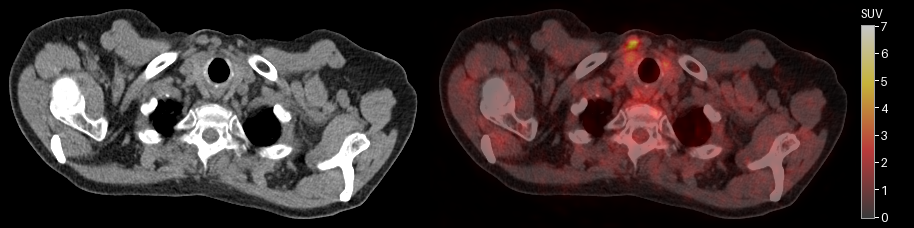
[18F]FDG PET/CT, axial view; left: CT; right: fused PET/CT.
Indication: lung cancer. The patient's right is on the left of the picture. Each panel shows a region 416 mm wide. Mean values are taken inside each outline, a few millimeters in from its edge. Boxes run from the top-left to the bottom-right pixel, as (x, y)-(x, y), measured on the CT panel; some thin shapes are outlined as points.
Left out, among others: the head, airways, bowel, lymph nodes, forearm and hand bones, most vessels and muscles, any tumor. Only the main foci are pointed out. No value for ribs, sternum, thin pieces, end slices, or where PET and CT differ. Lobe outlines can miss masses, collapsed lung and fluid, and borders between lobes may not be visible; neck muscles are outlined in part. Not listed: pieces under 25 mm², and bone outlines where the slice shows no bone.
Level of the thoracic inlet.
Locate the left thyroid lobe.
At (232, 63)-(242, 87).
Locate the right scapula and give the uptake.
At (55, 99)-(106, 139) and (51, 135)-(64, 162); SUVmean 0.9.
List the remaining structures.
Right upper lobe: (153, 103)-(177, 132)
Left scapula: outline (356, 132) (363, 134) (369, 144) (351, 161) (352, 191) (347, 200) (342, 200) (340, 194) (345, 181) (341, 169) (324, 170) (318, 163) (334, 155) (345, 137); SUVmean 1.0
Right humerus: (50, 77)-(83, 115); SUVmean 0.6
Right ribs: (141, 99)-(157, 115) and (176, 112)-(194, 127) and (139, 131)-(160, 142)
Left clavicle: (249, 55)-(277, 81); SUVmean 1.0
Right thyroid lobe: (193, 65)-(206, 93)
Right deep back muscles: (167, 145)-(200, 172); SUVmean 1.0
Vertebrae (parts of two levels): (196, 103)-(231, 118) and (176, 120)-(245, 158) and (203, 157)-(206, 167); SUVmean 1.4
Right clavicle: (144, 53)-(176, 79); SUVmean 0.5
Left ribs: (273, 105)-(289, 122) and (230, 117)-(244, 137) and (259, 145)-(291, 158)
Left upper lobe: (244, 111)-(278, 144)
Left deep back muscles: (210, 151)-(243, 178); SUVmean 0.9
There is a focus of increased uptake in the lower neck or upper chest, near the midline, next to the right thyroid lobe (peak SUV 4.8 in this picture), at (195, 39)-(209, 63). A focus of increased uptake lies at the edge of the left thyroid lobe, at (232, 61)-(239, 70); peak SUV 3.2 in this picture.